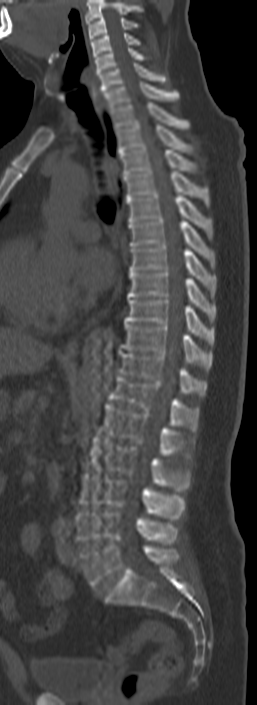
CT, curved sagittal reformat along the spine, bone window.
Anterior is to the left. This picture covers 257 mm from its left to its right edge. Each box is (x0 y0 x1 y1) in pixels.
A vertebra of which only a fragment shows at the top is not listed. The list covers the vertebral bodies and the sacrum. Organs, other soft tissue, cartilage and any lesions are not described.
Vertebral levels from the top down:
- C2: (85 0 104 23) (cut by the top edge)
- C3: (88 21 106 36)
- C4: (93 39 109 53)
- C5: (96 54 113 70)
- C6: (101 72 119 85)
- C7: (107 88 126 105)
- T1: (112 107 134 125)
- T2: (117 129 142 149)
- T3: (121 150 149 170)
- T4: (126 174 153 196)
- T5: (129 198 159 220)
- T6: (132 222 164 245)
- T7: (134 249 165 269)
- T8: (132 273 167 296)
- T9: (130 300 167 323)
- T10: (127 327 165 353)
- T11: (123 354 162 379)
- T12: (112 380 155 407)
- L1: (104 408 145 439)
- L2: (90 442 136 472)
- L3: (81 477 125 504)
- L4: (76 513 119 539)
- L5: (84 546 120 582)
- Sacrum and coccyx: (105 564 204 680)